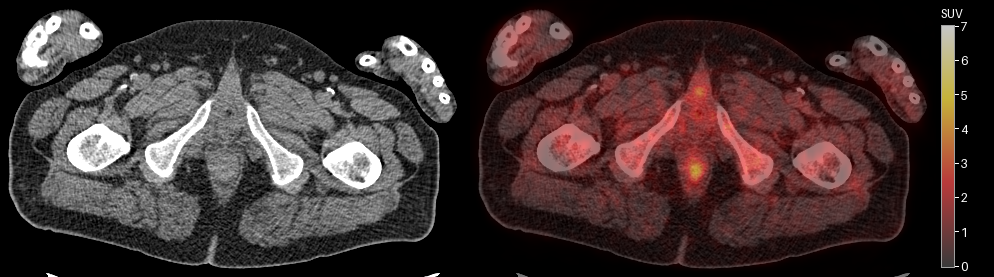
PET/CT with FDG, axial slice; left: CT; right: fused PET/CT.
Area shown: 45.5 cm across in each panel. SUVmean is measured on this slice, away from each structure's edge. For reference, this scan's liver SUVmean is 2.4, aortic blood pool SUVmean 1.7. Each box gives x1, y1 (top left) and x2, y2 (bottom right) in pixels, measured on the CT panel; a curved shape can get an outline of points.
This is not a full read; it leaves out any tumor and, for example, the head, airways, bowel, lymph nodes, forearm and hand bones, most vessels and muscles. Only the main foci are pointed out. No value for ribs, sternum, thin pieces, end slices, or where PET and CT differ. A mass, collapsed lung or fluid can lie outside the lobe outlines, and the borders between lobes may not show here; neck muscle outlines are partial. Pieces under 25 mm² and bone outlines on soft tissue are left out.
Pelvic level.
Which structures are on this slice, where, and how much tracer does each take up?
Anatomy and uptake:
Left gluteus maximus: x1=242 y1=195 x2=389 y2=243; SUVmean 0.7
Right gluteus maximus: x1=50 y1=175 x2=195 y2=237; SUVmean 0.6
Left iliopsoas: x1=344 y1=130 x2=354 y2=138
Right iliopsoas: x1=102 y1=109 x2=115 y2=123
Left inferior pubic (ischiopubic) ramus and ischium: outline 247,104 257,112 267,134 303,161 300,174 286,185 278,185 273,180 270,159 248,125; SUVmean 2.2
Right inferior pubic (ischiopubic) ramus and ischium: outline 210,99 212,102 203,126 183,144 170,174 167,177 156,174 147,163 145,149 186,126 199,107; SUVmean 2.0
Left femur: x1=323 y1=141 x2=381 y2=188; SUVmean 1.4
Right femur: x1=67 y1=124 x2=128 y2=171; SUVmean 1.5